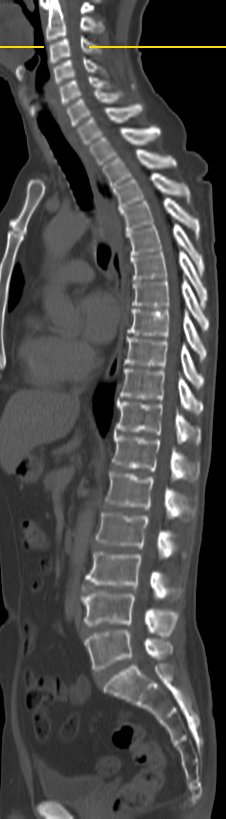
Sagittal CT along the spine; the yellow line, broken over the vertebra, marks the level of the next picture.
The slice is at C3.
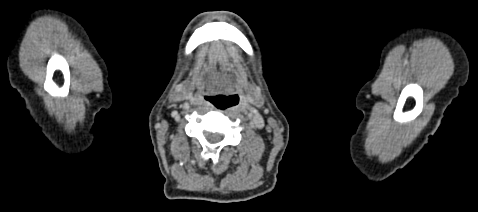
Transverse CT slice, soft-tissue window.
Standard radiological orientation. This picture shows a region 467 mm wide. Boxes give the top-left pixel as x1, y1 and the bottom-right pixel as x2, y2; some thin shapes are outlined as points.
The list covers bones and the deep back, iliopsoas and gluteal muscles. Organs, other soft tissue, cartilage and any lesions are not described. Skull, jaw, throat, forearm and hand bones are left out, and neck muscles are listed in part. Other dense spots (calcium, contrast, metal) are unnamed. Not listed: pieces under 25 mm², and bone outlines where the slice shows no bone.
C3 vertebra: x1=186 y1=112 x2=240 y2=161. The left humerus is at x1=394 y1=83 x2=422 y2=123. Right humerus at x1=44 y1=54 x2=69 y2=97.